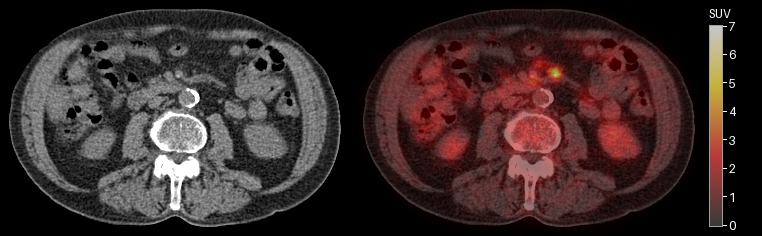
PET/CT with FDG, transverse slice; left: CT; right: fused PET/CT.
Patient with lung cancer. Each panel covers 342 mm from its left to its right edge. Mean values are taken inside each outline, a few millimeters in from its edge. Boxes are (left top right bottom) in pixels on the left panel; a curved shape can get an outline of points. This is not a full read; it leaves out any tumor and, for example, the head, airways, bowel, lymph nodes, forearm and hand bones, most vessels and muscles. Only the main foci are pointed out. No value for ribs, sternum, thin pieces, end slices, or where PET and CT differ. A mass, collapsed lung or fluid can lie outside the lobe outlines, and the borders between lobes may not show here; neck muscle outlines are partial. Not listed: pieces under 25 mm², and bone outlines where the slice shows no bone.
Abdomen.
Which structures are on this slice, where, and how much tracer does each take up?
Anatomy and uptake:
Left kidney: (245 124 285 157); SUVmean 2.2
Right kidney: (82 129 115 159); SUVmean 2.0
Liver: (48 87 67 120)
Aorta: (179 89 198 106); SUVmean 1.6
Inferior vena cava: (148 96 162 106)
Left deep back muscles: (183 175 242 216); SUVmean 0.7
Right deep back muscles: (103 173 167 214); SUVmean 0.7
Left psoas: (209 115 232 163); SUVmean 0.9
Right psoas: (122 115 144 159); SUVmean 0.9
Vertebrae (parts of two levels): (149 112 205 152) and (153 156 165 176) and (162 160 193 209) and (194 161 198 176); SUVmean 1.9
There is increased uptake outside the named organs at (197 68 205 76) (peak SUV 6.6 in this picture).